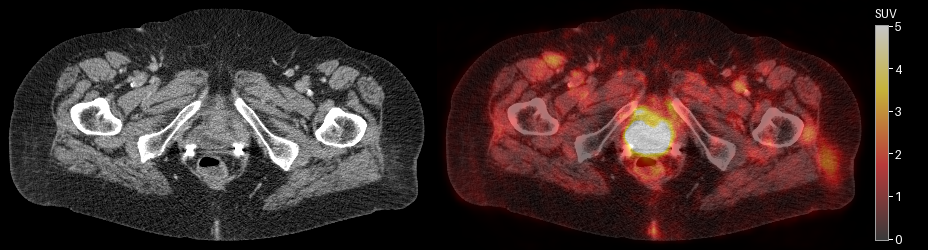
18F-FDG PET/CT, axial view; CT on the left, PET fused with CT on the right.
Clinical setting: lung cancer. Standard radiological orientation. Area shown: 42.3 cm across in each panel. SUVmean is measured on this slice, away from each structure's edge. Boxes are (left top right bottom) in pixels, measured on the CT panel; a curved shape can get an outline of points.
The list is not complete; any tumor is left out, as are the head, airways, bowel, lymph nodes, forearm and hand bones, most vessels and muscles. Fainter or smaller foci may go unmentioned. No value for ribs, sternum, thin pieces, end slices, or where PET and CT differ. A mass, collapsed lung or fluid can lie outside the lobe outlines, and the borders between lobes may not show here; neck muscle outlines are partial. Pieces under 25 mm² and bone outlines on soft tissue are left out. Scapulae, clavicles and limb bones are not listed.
Pelvic level.
Left gluteus maximus, (268 152 378 208), SUVmean 0.8. The right gluteus maximus is at (57 140 167 193), SUVmean 0.8. Left iliopsoas at (322 102 332 111). The left hip bone is at outline 234,99 243,100 271,134 295,143 296,156 287,170 271,159 264,143 234,107, SUVmean 0.8. Right hip bone outline 197,100 200,102 198,108 173,132 160,155 142,161 137,145 140,137 166,128 185,106: SUVmean 0.6.
There is increased uptake at (188 120 233 153) and (199 110 205 113) (brightest of these: peak above SUV 5, the top of the scale).